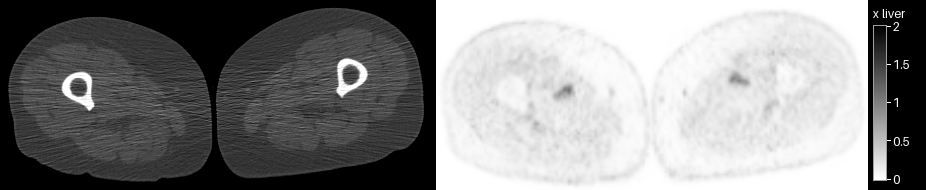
[18F]FDG PET/CT, axial view (bone window); left: CT; right: PET, darker meaning more uptake.
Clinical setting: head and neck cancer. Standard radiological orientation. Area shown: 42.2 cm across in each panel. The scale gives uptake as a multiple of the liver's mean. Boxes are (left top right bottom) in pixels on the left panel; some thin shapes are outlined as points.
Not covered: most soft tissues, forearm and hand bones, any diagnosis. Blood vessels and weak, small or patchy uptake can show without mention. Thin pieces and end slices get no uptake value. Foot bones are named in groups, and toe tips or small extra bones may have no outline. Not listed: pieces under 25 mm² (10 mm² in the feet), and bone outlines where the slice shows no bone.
Thigh level.
[{"structure": "left femur", "location": "(335 57 368 97)", "uptake": "about 0.1 x liver"}, {"structure": "right femur", "location": "(61 71 94 110)", "uptake": "about 0.1 x liver"}]